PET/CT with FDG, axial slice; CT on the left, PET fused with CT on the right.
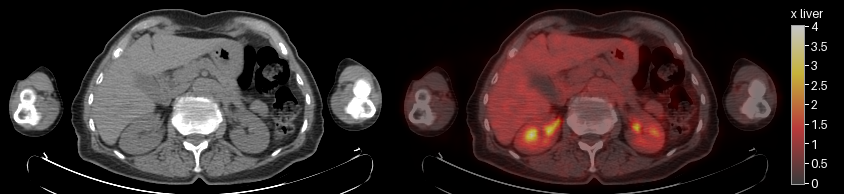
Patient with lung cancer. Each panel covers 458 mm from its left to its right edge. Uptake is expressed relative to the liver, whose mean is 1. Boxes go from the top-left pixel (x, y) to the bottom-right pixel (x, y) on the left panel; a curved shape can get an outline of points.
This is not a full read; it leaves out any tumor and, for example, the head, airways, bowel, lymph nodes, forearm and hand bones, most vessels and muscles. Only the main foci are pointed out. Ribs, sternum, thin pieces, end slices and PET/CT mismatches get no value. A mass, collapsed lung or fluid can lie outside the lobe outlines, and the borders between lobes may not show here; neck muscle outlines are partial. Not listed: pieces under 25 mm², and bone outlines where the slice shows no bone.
The slice passes through the abdomen.
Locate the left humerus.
At (345, 94) to (357, 112).
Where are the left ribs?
At (282, 47) to (285, 53) and (296, 74) to (302, 84) and (306, 94) to (309, 103) and (302, 120) to (307, 131) and (272, 149) to (280, 155).
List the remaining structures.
Stomach: (211, 42) to (243, 81); mean uptake 0.8 times the liver's
Aorta: (193, 78) to (211, 95); mean uptake 0.8 times the liver's
Left kidney: (230, 113) to (269, 153); mean uptake 1.3 times the liver's
Vertebra: (172, 114) to (219, 134) and (184, 142) to (206, 170)
Right kidney: (120, 115) to (162, 153); mean uptake 1.7 times the liver's
Right ribs: (115, 50) to (119, 55) and (97, 74) to (101, 82) and (89, 95) to (91, 103) and (89, 120) to (93, 129) and (115, 151) to (122, 157)
Left deep back muscles: (202, 147) to (249, 175); mean uptake 0.3 times the liver's
Right psoas: (168, 124) to (174, 137)
Left psoas: (218, 125) to (223, 135)
Pancreas: outline (200, 59) (210, 60) (222, 77) (231, 79) (237, 85) (239, 103) (232, 100) (225, 86) (205, 67) (200, 68) (197, 75) (189, 80) (171, 84) (176, 70); mean uptake 0.7 times the liver's
Right deep back muscles: (137, 150) to (192, 175); mean uptake 0.4 times the liver's
Gallbladder: (135, 74) to (155, 93)
Liver: outline (158, 32) (179, 37) (226, 38) (233, 41) (216, 45) (210, 52) (191, 59) (187, 64) (167, 68) (152, 76) (136, 73) (134, 84) (151, 97) (155, 107) (151, 112) (127, 123) (115, 142) (107, 144) (94, 121) (95, 94) (113, 61) (140, 37) (148, 35) (152, 38); mean uptake on this slice 1.0 times the whole liver's mean
Inferior vena cava: (171, 85) to (187, 96)
On PET there is increased uptake at (238, 124) to (244, 130), in or next to the left kidney (peak uptake 2.9 times the liver's mean). On PET there is increased uptake at (130, 128) to (142, 141) and (150, 119) to (165, 135), in or next to the right kidney (highest among them: peak uptake 3.7 times the liver's mean).